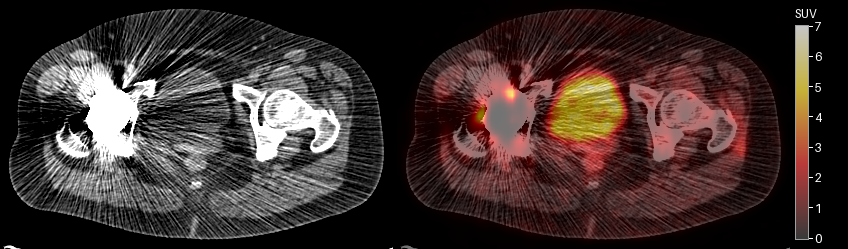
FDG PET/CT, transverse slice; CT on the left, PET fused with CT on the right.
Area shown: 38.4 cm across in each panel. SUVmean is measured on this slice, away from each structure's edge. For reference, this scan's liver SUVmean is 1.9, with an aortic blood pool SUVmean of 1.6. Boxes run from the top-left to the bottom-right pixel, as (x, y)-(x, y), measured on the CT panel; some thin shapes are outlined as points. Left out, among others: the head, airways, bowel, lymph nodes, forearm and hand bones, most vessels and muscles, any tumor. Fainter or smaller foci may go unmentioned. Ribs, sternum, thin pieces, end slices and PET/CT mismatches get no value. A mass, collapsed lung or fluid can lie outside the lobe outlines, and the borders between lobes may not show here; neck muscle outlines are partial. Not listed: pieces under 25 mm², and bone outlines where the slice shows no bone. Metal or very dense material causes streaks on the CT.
Pelvis.
The bladder is at (158, 70)-(219, 105) and (194, 92)-(228, 121) and (165, 121)-(178, 132), SUV up to 6.5 here. Left femoral artery at (260, 65)-(270, 70). The left femoral vein is at (249, 68)-(261, 80). The left gluteus maximus is at (212, 149)-(345, 216), mean SUV 0.8. Right gluteus maximus (51, 161)-(178, 211): mean SUV 0.7. Left iliopsoas muscle (268, 65)-(310, 97): mean SUV 1.2. The left acetabulum, superior pubic ramus and ischium are at outline (234, 83) (264, 94) (256, 112) (258, 119) (284, 131) (285, 136) (270, 159) (257, 159) (257, 141) (249, 117) (251, 109) (232, 96), mean SUV 1.4. Right pelvic bone, (91, 72)-(156, 159), mean SUV 1.0. Left femur, (264, 89)-(339, 151), mean SUV 1.0. Right femur (81, 85)-(134, 138) and (58, 133)-(88, 156): mean SUV 0.4 away from the foci.
On PET there is increased uptake at (155, 77)-(224, 139), in or next to the bladder (SUV up to 6.5 here).
A focus of increased uptake lies at the edge of the right femur, at (80, 109)-(86, 119); SUV up to 5.0 here. A focus of increased uptake lies in the right femur, at (111, 90)-(116, 97); SUV up to 4.9 here.